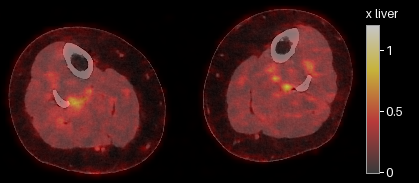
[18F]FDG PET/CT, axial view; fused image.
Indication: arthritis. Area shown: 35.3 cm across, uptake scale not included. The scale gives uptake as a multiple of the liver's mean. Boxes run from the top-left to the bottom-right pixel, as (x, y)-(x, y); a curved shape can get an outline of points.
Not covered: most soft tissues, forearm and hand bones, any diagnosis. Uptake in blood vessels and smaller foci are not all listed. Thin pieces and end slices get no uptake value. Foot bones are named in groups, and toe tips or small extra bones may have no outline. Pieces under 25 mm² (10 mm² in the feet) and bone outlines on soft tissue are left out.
Lower legs.
The left fibula is at (297, 76)-(310, 92). Right fibula: (53, 90)-(69, 109). Left tibia (269, 28)-(299, 63): mean uptake 0.1 times the liver's. Right tibia, (64, 42)-(93, 78), mean uptake 0.1 times the liver's.